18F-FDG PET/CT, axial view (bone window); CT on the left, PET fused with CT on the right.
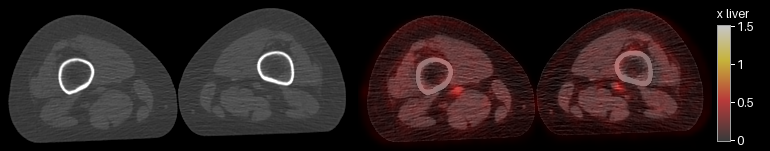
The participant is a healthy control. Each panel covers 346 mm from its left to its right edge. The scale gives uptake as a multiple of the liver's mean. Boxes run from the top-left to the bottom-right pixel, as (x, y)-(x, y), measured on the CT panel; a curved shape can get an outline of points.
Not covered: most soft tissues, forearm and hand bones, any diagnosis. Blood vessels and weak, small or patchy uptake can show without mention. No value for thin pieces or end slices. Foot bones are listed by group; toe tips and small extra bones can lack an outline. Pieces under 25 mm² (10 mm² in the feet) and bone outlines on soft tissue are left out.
Thigh level.
Left femur (256, 50)-(294, 86): mean uptake 0.1 times the liver's. Right femur (58, 57)-(94, 94): mean uptake 0.1 times the liver's.